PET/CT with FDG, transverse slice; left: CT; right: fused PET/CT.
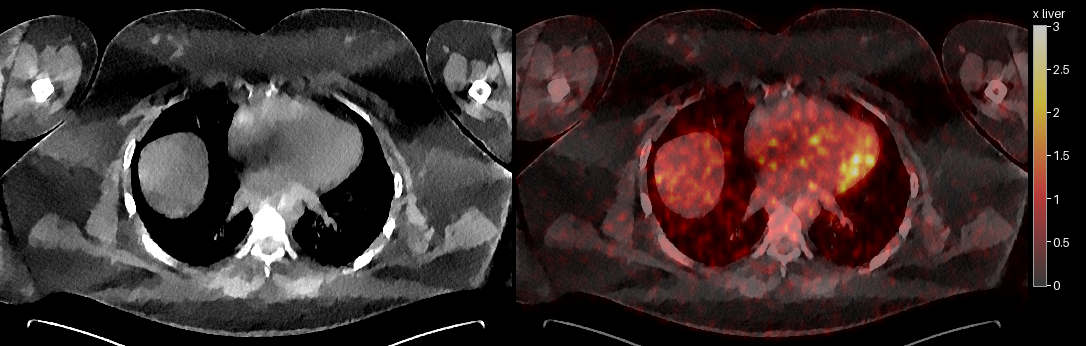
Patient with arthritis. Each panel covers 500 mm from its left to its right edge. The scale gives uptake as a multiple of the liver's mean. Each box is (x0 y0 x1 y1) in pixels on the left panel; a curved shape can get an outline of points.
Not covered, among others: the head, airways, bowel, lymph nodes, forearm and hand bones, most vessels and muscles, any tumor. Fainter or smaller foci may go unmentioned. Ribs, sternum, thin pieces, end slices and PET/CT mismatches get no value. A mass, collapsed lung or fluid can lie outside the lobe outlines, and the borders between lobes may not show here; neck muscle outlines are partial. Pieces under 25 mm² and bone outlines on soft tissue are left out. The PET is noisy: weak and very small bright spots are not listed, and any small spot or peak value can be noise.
Lower chest and upper abdomen.
| Structure | Location | Uptake |
|---|---|---|
| liver | (138 133 209 217) | here 1.0 times the whole liver's mean |
| left lower lobe | (293 197 380 265) | mean uptake 0.4 times the liver's |
| right lower lobe | (130 151 251 266) | mean uptake 0.5 times the liver's |
| right middle lobe | (135 94 235 157) | mean uptake 0.3 times the liver's |
| left upper lobe | (324 111 393 228) | mean uptake 0.3 times the liver's |
| myocardium | outline 334,121 350,124 359,132 362,154 356,168 344,180 321,188 315,185 315,179 331,175 345,165 352,151 351,136 335,131 311,145 291,142 289,138 309,127 | mean uptake 1.5 times the liver's |
| left atrium | (244 164 313 197) | mean uptake 0.8 times the liver's |
| right atrium | (228 107 268 155) | mean uptake 0.8 times the liver's |
| left ventricle | (288 132 351 180) | mean uptake 1.2 times the liver's |
| right ventricle | (258 93 334 138) | mean uptake 0.7 times the liver's |
| aorta | (278 194 297 216) | mean uptake 1.0 times the liver's |
| left deep back muscles | (274 261 316 286) | mean uptake 0.3 times the liver's |
| right deep back muscles | (217 258 262 286) | mean uptake 0.3 times the liver's |
| left humerus | (470 79 490 102) | mean uptake 0.5 times the liver's |
| right humerus | (30 77 52 101) | mean uptake 0.4 times the liver's |
| vertebrae (parts of two levels) | (252 205 284 240) and (253 246 260 251) and (252 251 283 266) | - |
| right ribs | (167 99 173 106) and (124 139 134 169) and (124 193 134 217) and (143 235 171 265) and (236 236 251 258) | - |
| left ribs | (337 96 370 123) and (395 173 400 197) and (383 219 393 237) and (286 241 295 256) and (351 250 371 271) | - |